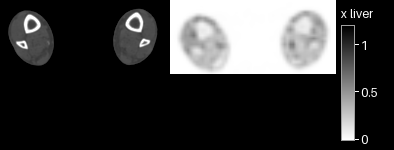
PET/CT with FDG, axial slice (bone window); left: CT; right: PET, darker meaning more uptake.
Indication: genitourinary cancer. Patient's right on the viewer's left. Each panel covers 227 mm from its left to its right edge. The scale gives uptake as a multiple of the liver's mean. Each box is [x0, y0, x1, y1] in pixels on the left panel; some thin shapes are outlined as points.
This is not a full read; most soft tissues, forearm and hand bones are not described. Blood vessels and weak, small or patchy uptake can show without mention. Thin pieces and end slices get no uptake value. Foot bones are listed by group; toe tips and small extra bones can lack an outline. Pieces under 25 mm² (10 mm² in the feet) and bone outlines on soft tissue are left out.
Lower legs.
[{"structure": "left fibula", "location": "[139, 38, 149, 47]"}, {"structure": "right fibula", "location": "[16, 40, 27, 49]"}, {"structure": "left tibia", "location": "[125, 12, 143, 32]", "uptake": "mean uptake 0.1 times the liver's"}, {"structure": "right tibia", "location": "[23, 14, 40, 33]", "uptake": "mean uptake 0.2 times the liver's"}]